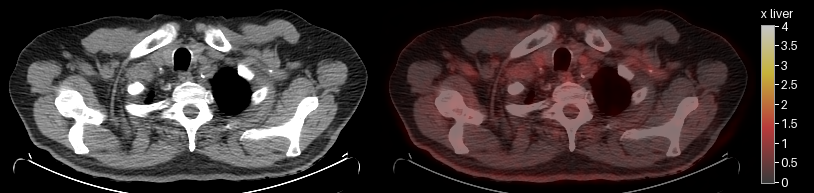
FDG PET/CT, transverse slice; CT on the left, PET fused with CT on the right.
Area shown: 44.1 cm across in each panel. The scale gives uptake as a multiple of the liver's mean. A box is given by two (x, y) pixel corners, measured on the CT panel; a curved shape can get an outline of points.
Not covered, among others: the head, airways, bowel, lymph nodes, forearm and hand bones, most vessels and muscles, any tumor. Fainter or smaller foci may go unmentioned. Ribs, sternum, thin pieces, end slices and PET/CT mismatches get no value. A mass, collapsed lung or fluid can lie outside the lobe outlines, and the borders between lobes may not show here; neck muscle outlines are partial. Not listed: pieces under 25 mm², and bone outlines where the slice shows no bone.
Lower neck and top of the chest.
Structures:
Left upper lobe: (212, 70)-(249, 114); mean uptake 0.2 times the liver's
Right upper lobe: (149, 93)-(153, 99)
Left thyroid lobe: (183, 43)-(203, 61)
Right thyroid lobe: (163, 44)-(181, 65)
Left deep back muscles: (198, 123)-(222, 150); mean uptake 0.4 times the liver's
Right deep back muscles: (156, 120)-(185, 148); mean uptake 0.4 times the liver's
Left clavicle: (206, 29)-(230, 50); mean uptake 0.4 times the liver's
Right clavicle: (132, 26)-(175, 56); mean uptake 0.2 times the liver's
Right humerus: (60, 89)-(80, 96)
Left scapula: outline (307, 97) (315, 97) (317, 106) (303, 120) (298, 137) (298, 154) (287, 154) (290, 143) (284, 136) (246, 136) (245, 133) (250, 130) (271, 129) (290, 121) (301, 101); mean uptake 0.3 times the liver's
Right scapula: (56, 90)-(103, 153); mean uptake 0.5 times the liver's
Vertebrae (parts of two levels): (173, 82)-(204, 100) and outline (195, 99) (205, 102) (211, 117) (195, 130) (194, 146) (190, 150) (185, 127) (178, 120) (162, 117) (161, 114) (178, 101); mean uptake 0.5 times the liver's
Right ribs: (127, 81)-(142, 94) and (125, 100)-(171, 116)
Left ribs: (238, 62)-(252, 79) and (252, 88)-(266, 102)